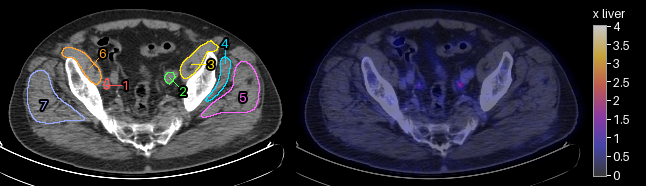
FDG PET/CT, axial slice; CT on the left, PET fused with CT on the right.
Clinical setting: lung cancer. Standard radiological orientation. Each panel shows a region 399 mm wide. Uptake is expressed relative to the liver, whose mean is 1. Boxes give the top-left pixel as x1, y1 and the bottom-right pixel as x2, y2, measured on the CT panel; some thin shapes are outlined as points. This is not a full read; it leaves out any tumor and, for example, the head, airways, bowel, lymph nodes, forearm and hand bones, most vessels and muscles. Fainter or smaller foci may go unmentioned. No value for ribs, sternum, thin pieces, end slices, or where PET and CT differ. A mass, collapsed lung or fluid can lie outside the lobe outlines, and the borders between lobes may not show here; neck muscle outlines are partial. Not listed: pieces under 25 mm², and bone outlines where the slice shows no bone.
The slice passes through the pelvis.
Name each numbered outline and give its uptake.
1: right external iliac artery
2: left external iliac vein
3: left iliopsoas, mean uptake 0.2 times the liver's
4: left gluteus minimus, mean uptake 0.2 times the liver's
5: left gluteus medius, mean uptake 0.3 times the liver's
6: right iliopsoas, mean uptake 0.3 times the liver's
7: right gluteus medius, mean uptake 0.3 times the liver's
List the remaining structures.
Left external iliac artery: x1=173 y1=70 x2=177 y2=76
Right iliac vein: x1=110 y1=73 x2=117 y2=83
Left gluteus maximus: x1=165 y1=112 x2=257 y2=156; mean uptake 0.2 times the liver's
Right gluteus maximus: x1=33 y1=123 x2=120 y2=158; mean uptake 0.3 times the liver's
Right gluteus minimus: outline 51,62 61,67 65,83 83,105 83,109 66,99 60,92 49,68; mean uptake 0.3 times the liver's
Left ilium: x1=184 y1=52 x2=216 y2=110 and x1=175 y1=120 x2=179 y2=129; mean uptake 0.4 times the liver's
Right ilium: outline 69,57 75,60 81,73 96,88 101,107 111,119 110,129 107,129 72,92 65,68 65,62; mean uptake 0.4 times the liver's
Sacrum: x1=112 y1=120 x2=174 y2=155; mean uptake 0.3 times the liver's